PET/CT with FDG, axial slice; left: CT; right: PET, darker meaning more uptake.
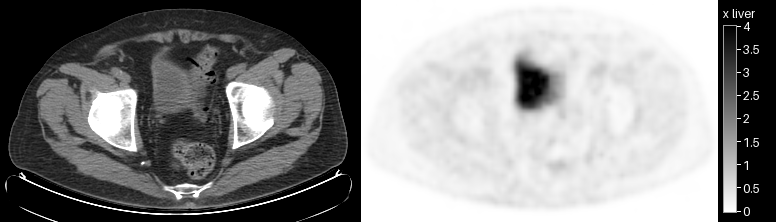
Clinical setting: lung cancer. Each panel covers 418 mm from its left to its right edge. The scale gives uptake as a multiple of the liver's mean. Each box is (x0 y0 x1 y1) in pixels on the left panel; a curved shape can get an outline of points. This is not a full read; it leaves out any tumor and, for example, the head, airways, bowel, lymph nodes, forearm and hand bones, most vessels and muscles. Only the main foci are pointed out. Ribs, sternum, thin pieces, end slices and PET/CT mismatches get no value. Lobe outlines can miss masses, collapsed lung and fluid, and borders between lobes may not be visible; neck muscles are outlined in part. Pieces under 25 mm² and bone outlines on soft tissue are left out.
Pelvic level.
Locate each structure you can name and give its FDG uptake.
Urinary bladder (152 57 193 112): peak above 4 times the liver's mean, the top of the scale. The left external iliac or femoral artery is at (237 64 245 72). Right external iliac or femoral artery: (111 68 121 76). The left external iliac or femoral vein is at (226 67 238 78). Right external iliac or femoral vein at (119 72 130 83). Left gluteus maximus outline 309,135 313,136 309,148 285,170 228,192 220,192 215,188 223,175 240,162: mean uptake 0.3 times the liver's. Right gluteus maximus, outline 58,145 82,149 139,172 157,184 162,193 156,196 89,175 60,155 57,151, mean uptake 0.4 times the liver's. The left gluteus medius is at (290 85 319 137), mean uptake 0.4 times the liver's. The right gluteus medius is at (39 95 74 144), mean uptake 0.4 times the liver's. The left gluteus minimus is at (276 80 297 130), mean uptake 0.4 times the liver's. Right gluteus minimus outline 72,98 89,127 98,136 98,141 80,133 71,124 67,111: mean uptake 0.5 times the liver's. Left iliopsoas, (239 55 285 84), mean uptake 0.5 times the liver's. The right iliopsoas is at (77 69 120 91), mean uptake 0.7 times the liver's. The left ilium and acetabulum are at (227 82 272 148), mean uptake 0.3 times the liver's. Right ilium and acetabulum, (89 89 135 150), mean uptake 0.3 times the liver's. Sacrum at (164 183 211 198). Left femur at (243 94 273 123). The right femur is at (101 109 117 126).